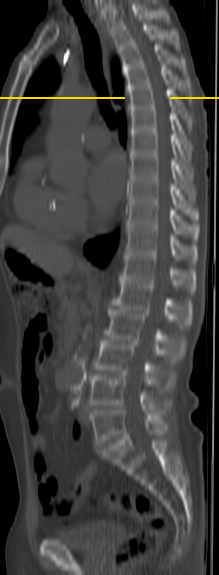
The yellow line on this side view shows where the following axial slice lies.
The slice is at T5.
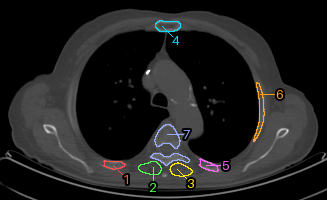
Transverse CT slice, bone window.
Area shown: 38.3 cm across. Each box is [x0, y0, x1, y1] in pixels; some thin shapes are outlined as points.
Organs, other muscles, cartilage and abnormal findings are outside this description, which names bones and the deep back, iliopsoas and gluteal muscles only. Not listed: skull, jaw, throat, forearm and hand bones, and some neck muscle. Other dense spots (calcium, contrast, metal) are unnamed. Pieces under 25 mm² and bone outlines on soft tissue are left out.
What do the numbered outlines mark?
1: right 5th rib
2: right deep back muscles
3: left deep back muscles
4: sternum
5: left 5th rib
6: left 4th rib
7: T5 vertebra
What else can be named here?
Right 4th rib: [68, 88, 77, 131]
Left scapula: outline 280,128 286,128 288,130 287,133 278,138 264,156 243,170 249,162 257,159 268,150 275,138 277,130
Right scapula: outline 44,124 52,124 56,128 61,145 72,155 82,160 92,171 89,172 80,161 65,152 59,145 56,136 45,131